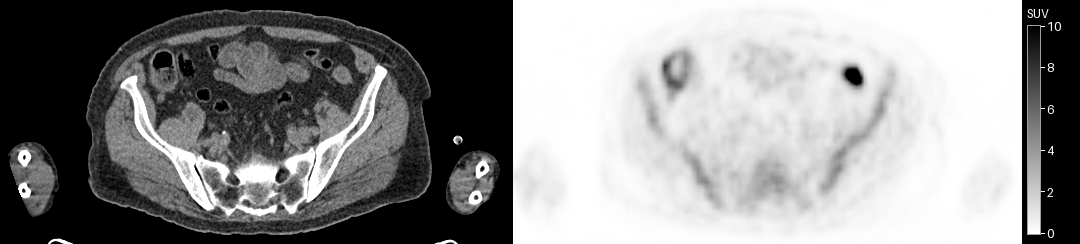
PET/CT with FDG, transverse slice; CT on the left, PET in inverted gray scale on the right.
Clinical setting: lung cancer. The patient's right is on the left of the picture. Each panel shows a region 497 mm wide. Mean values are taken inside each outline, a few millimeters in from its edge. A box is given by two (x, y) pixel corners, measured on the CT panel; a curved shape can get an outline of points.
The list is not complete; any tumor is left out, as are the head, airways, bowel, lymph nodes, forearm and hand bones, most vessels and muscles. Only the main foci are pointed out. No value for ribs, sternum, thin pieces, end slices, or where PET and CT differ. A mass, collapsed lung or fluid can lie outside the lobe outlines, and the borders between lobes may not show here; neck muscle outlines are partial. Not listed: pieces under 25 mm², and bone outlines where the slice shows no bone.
Pelvic level.
The left iliac artery is at (311, 126)-(319, 134). Right iliac artery: (201, 138)-(208, 145). Left iliac vein: (297, 126)-(311, 142). Right iliac vein at (211, 134)-(219, 143). Left paraspinal muscles: (277, 212)-(283, 217). Right paraspinal muscles: (229, 212)-(250, 220). Left gluteus maximus, outline (385, 158) (396, 160) (396, 171) (387, 184) (333, 210) (312, 213) (315, 203) (340, 183) (367, 171), mean SUV 0.7. Right gluteus maximus outline (129, 172) (174, 189) (196, 203) (205, 214) (183, 213) (141, 193) (127, 180): mean SUV 0.7. Left gluteus medius outline (394, 92) (399, 94) (405, 106) (404, 134) (399, 142) (360, 167) (337, 176) (337, 169) (349, 154) (383, 125): mean SUV 1.1. Right gluteus medius, outline (109, 114) (116, 114) (128, 134) (143, 148) (170, 164) (179, 177) (179, 184) (115, 162) (107, 148) (104, 130), mean SUV 1.1. Left gluteus minimus outline (383, 81) (388, 81) (393, 89) (384, 119) (371, 136) (351, 148) (352, 141) (368, 127) (374, 116) (375, 97): mean SUV 1.1. Right gluteus minimus: outline (123, 98) (130, 103) (131, 116) (137, 130) (159, 153) (144, 147) (127, 131) (121, 113). The left iliopsoas muscle is at outline (369, 79) (353, 119) (333, 136) (324, 137) (318, 127) (315, 106) (320, 101) (328, 101) (338, 108) (348, 108), mean SUV 1.4. The right iliopsoas muscle is at (157, 104)-(202, 148) and (147, 103)-(158, 127), mean SUV 1.2. Left iliac bone outline (377, 66) (385, 69) (385, 76) (374, 97) (370, 122) (340, 154) (319, 193) (308, 200) (315, 149) (354, 119): mean SUV 3.4. The right iliac bone is at outline (134, 75) (154, 130) (196, 158) (194, 170) (210, 201) (210, 208) (198, 204) (181, 179) (174, 161) (138, 130) (134, 100) (121, 87) (126, 78), mean SUV 3.0. The sacrum is at (197, 151)-(314, 214), mean SUV 2.3.
There is also increased uptake at (149, 54)-(174, 91) and (329, 66)-(350, 88) (brightest of these: peak above the display maximum of SUV 10), outside the named organs.